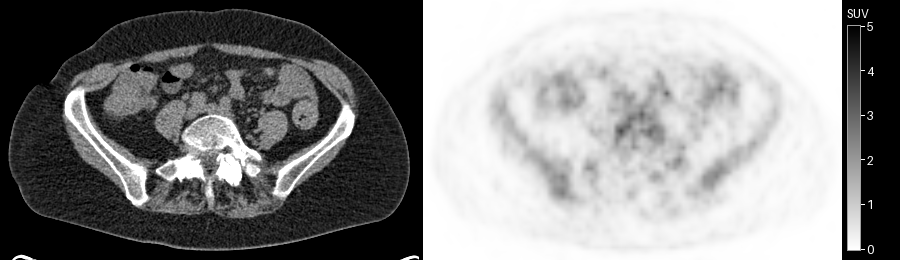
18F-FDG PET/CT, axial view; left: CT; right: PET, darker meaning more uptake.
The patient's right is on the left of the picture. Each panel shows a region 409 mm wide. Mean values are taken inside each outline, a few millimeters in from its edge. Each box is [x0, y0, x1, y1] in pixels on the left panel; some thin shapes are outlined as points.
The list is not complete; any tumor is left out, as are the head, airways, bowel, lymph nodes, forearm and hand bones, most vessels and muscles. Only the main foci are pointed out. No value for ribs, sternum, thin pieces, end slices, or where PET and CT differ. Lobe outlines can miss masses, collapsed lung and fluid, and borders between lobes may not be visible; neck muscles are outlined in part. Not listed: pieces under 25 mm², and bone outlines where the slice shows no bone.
Lower abdomen, at the iliac crests.
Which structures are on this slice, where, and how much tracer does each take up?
[{"structure": "left common iliac artery", "location": "[222, 97, 233, 109]"}, {"structure": "right iliac artery", "location": "[190, 93, 206, 105]"}, {"structure": "left iliac vein", "location": "[206, 103, 232, 118]"}, {"structure": "right iliac vein", "location": "[185, 105, 201, 119]"}, {"structure": "left deep back muscles", "location": "[217, 188, 270, 218]", "uptake": "SUVmean 0.6"}, {"structure": "right deep back muscles", "location": "[154, 182, 205, 215]", "uptake": "SUVmean 0.6"}, {"structure": "left gluteus medius", "location": "outline 338,143 342,143 342,148 333,162 322,170 309,175 315,163"}, {"structure": "right gluteus medius", "location": "outline 67,125 73,126 108,163 119,177 119,187 78,153 67,136", "uptake": "SUVmean 0.6"}, {"structure": "left psoas", "location": "[257, 111, 285, 145]", "uptake": "SUVmean 1.0"}, {"structure": "right psoas", "location": "[157, 102, 185, 138]", "uptake": "SUVmean 0.8"}, {"structure": "right iliacus", "location": "[106, 137, 131, 156]"}, {"structure": "left ilium", "location": "outline 343,102 348,103 354,116 350,133 315,159 286,196 278,198 272,193 278,171 329,135", "uptake": "SUVmean 1.5"}, {"structure": "right ilium", "location": "outline 77,86 85,88 86,116 94,130 118,154 130,163 142,166 145,171 143,187 148,199 139,207 127,198 126,188 114,168 66,115 64,102", "uptake": "SUVmean 1.6"}, {"structure": "sacrum", "location": "[157, 151, 205, 181] and [246, 163, 259, 176] and [231, 163, 239, 168]", "uptake": "SUVmean 1.1"}, {"structure": "vertebra", "location": "[183, 116, 260, 159] and [218, 162, 233, 183]", "uptake": "SUVmean 2.0"}]